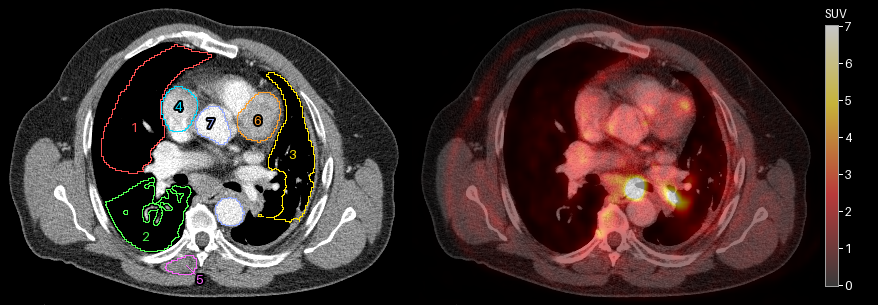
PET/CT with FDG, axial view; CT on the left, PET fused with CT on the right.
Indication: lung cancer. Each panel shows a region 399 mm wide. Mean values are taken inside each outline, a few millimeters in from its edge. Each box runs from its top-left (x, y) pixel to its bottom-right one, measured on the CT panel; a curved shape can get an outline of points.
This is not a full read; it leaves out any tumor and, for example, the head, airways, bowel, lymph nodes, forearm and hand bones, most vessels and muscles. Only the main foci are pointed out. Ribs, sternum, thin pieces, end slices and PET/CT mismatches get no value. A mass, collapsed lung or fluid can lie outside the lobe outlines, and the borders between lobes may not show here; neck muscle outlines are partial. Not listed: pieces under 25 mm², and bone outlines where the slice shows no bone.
Thoracic level.
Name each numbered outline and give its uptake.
1: middle lobe of the right lung, mean SUV 0.5
2: lower lobe of the right lung, mean SUV 0.6
3: upper lobe of the left lung, mean SUV 0.8
4: right atrium, mean SUV 2.1
5: right paraspinal muscles, mean SUV 0.9
6: heart muscle, mean SUV 1.8
7: aorta, mean SUV 2.1
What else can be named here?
Lower lobe of the left lung: (231, 214) to (287, 244)
Upper lobe of the right lung: outline (163, 43) (173, 45) (134, 69) (128, 84) (117, 95) (100, 138) (100, 156) (109, 168) (128, 174) (145, 172) (151, 176) (117, 196) (103, 200) (92, 157) (92, 134) (101, 95) (126, 61)
Right ventricle: (195, 72) to (259, 116); mean SUV 1.2
Pulmonary artery: (158, 154) to (196, 174) and (241, 183) to (251, 190); mean SUV 2.5
Left paraspinal muscles: (206, 255) to (239, 276); mean SUV 0.9
Left scapula: outline (347, 208) (353, 209) (354, 217) (342, 223) (329, 241) (307, 252) (306, 249) (317, 245) (331, 234)
Right scapula: outline (58, 186) (63, 187) (66, 198) (74, 210) (77, 223) (93, 237) (92, 239) (75, 225) (70, 208) (55, 196) (54, 191)
Sternum: (202, 34) to (237, 57)
Vertebrae (parts of two levels): outline (191, 209) (196, 211) (193, 216) (198, 220) (208, 223) (213, 217) (216, 225) (213, 241) (228, 255) (228, 259) (217, 250) (205, 250) (209, 244) (209, 234) (204, 230) (194, 234) (197, 250) (185, 248) (191, 241) (186, 219) (186, 212) and (197, 252) to (207, 265)
Right ribs: (126, 40) to (154, 57) and (83, 111) to (91, 151) and (89, 185) to (105, 228) and outline (185, 230) (188, 239) (173, 256) (160, 262) (148, 262) (141, 259) (141, 257) (157, 254) (172, 247) (181, 239)
Left ribs: (301, 92) to (324, 139) and (323, 157) to (331, 185) and (308, 195) to (325, 231) and outline (219, 232) (232, 247) (246, 254) (288, 253) (273, 265) (243, 264) (232, 258) (218, 242) (216, 237)
A focus of increased uptake lies in the chest, near the midline, next to the spine and the aorta, at (193, 174) to (235, 219); peak above the display maximum of SUV 7. Focal uptake in the chest, left of the midline, next to the upper lobe of the left lung, at (251, 183) to (277, 210): peak above the display maximum of SUV 7.